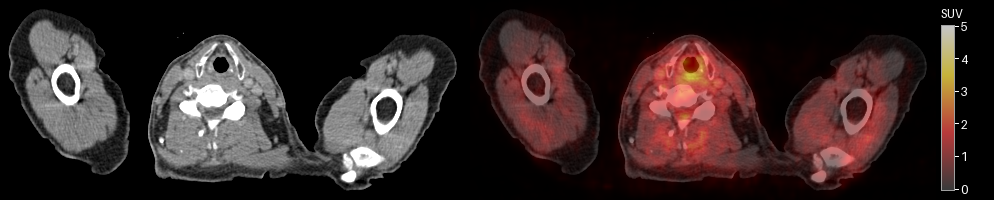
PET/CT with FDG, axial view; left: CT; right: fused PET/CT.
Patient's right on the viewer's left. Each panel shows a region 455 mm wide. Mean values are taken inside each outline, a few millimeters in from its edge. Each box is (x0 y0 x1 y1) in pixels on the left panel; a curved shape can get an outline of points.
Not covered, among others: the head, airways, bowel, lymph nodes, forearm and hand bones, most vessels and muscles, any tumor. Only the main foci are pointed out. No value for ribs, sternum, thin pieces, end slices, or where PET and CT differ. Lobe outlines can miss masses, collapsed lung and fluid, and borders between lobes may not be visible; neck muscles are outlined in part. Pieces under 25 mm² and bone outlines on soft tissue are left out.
Level of the middle cervical spine.
Left deep back muscles (part) (222 132 239 151): SUVmean about 1.9. The left clavicle is at (342 154 353 180). Left humerus (370 89 401 135): SUVmean about 0.6. The right humerus is at (52 64 79 106), SUVmean about 0.6. The left scapula is at (351 147 383 167), SUVmean about 0.8. The cervical vertebrae (parts of two levels) are at (180 85 241 115) and (229 101 244 112) and (225 107 242 118) and (209 121 216 128), SUVmean about 2.0.
A focus of increased uptake lies in the middle of the neck, near the midline, in front of the spine, at (213 72 229 80); peak SUV 3.5 in this picture.